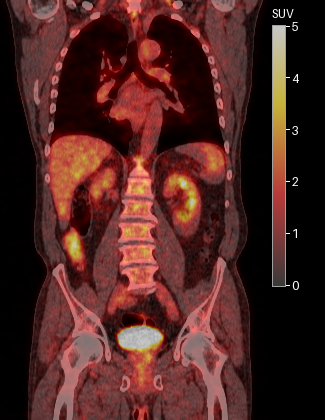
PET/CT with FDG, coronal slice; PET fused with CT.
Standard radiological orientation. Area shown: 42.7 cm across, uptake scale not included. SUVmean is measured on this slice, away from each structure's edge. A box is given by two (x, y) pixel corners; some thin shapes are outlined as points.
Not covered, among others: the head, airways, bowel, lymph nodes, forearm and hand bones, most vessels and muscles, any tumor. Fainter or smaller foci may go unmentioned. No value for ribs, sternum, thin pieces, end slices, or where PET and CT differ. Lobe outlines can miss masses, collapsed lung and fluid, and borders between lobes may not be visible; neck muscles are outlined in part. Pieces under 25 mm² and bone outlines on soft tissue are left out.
The plane lies in the middle of the trunk.
| Structure | Location | Uptake |
|---|---|---|
| right adrenal | (108, 154)-(112, 158) | - |
| bladder | (119, 330)-(162, 350) | peak above the display maximum of SUV 5 |
| left kidney | (163, 174)-(199, 235) | mean SUV 2.3 |
| right kidney | (90, 167)-(115, 198) | mean SUV 2.4 |
| liver | (49, 137)-(110, 228) | mean SUV 2.3 |
| lower lobe of the left lung | (157, 82)-(223, 153) and (167, 94)-(175, 102) | mean SUV 0.3 |
| lower lobe of the right lung | (50, 103)-(131, 155) | mean SUV 0.4 |
| middle lobe of the right lung | (56, 86)-(99, 119) | mean SUV 0.4 |
| upper lobe of the left lung | (147, 17)-(211, 87) | mean SUV 0.4 |
| upper lobe of the right lung | (59, 15)-(126, 89) | mean SUV 0.4 |
| spleen | (175, 142)-(224, 183) | mean SUV 1.6 |
| left atrium | (117, 92)-(142, 117) | - |
| aorta | (141, 99)-(162, 158) and (141, 41)-(159, 61) | mean SUV 1.5 |
| left iliac vein | (155, 281)-(177, 320) | mean SUV 1.6 |
| right iliac vein | (108, 283)-(124, 312) | mean SUV 1.7 |
| pulmonary artery | (151, 67)-(169, 81) and (102, 84)-(111, 93) | mean SUV 2.0 |
| left gluteus medius | (221, 270)-(239, 342) | mean SUV 0.8 |
| right gluteus medius | (38, 279)-(58, 350) | mean SUV 0.7 |
| left gluteus minimus | (211, 296)-(226, 344) | mean SUV 0.9 |
| right gluteus minimus | (55, 291)-(70, 344) | mean SUV 0.8 |
| left iliopsoas muscle | outline (155, 204) (157, 204) (166, 224) (173, 232) (182, 255) (182, 290) (187, 291) (198, 283) (200, 279) (208, 276) (210, 272) (213, 270) (215, 272) (215, 282) (211, 290) (201, 303) (190, 312) (183, 310) (175, 292) (169, 286) (161, 271) (156, 250) (155, 225) (158, 219) (153, 209) | mean SUV 0.8 |
| right iliopsoas muscle | outline (116, 210) (119, 255) (116, 275) (103, 302) (101, 312) (95, 314) (73, 295) (70, 287) (77, 289) (81, 285) (88, 285) (92, 289) (94, 288) (96, 253) (108, 226) (108, 221) | mean SUV 0.8 |
| left iliac bone and acetabulum | outline (218, 257) (225, 262) (225, 265) (208, 319) (208, 327) (213, 338) (212, 340) (210, 338) (209, 340) (204, 338) (189, 340) (179, 351) (179, 359) (176, 361) (174, 359) (174, 351) (181, 328) (189, 313) (199, 306) (213, 290) (216, 282) | mean SUV 1.1 |
| left ischiopubic ramus | (153, 375)-(162, 389) | mean SUV 0.9 |
| left acetabulum | (181, 358)-(185, 363) | - |
| right iliac bone and acetabulum | outline (59, 262) (63, 266) (66, 284) (72, 295) (99, 319) (107, 339) (110, 356) (108, 361) (106, 361) (104, 351) (95, 342) (73, 336) (75, 319) (59, 281) (53, 273) | mean SUV 1.0 |
| right ischiopubic ramus | (120, 375)-(129, 391) | - |
| left clavicle | (173, 0)-(181, 8) | - |
| right clavicle | (82, 2)-(91, 10) | - |
| left femur | (181, 336)-(226, 419) | mean SUV 0.7 |
| right femur | (53, 336)-(102, 419) | mean SUV 0.7 |
| left humerus | (211, 0)-(234, 10) | mean SUV 0.7 |
| right humerus | (28, 0)-(58, 20) | mean SUV 0.4 |
| right scapula | (34, 81)-(37, 104) and (67, 0)-(74, 5) and (46, 17)-(52, 21) | - |
| vertebrae (parts of 7 levels) | (126, 0)-(140, 10) and (130, 159)-(147, 175) and (125, 178)-(152, 196) and (120, 201)-(152, 218) and (118, 223)-(154, 241) and (120, 244)-(154, 263) and (122, 266)-(156, 288) | mean SUV 2.3 |
| right ribs | (90, 13)-(98, 18) and (70, 30)-(78, 36) and (60, 49)-(66, 55) and (56, 62)-(60, 70) and (52, 77)-(56, 83) and (51, 90)-(56, 96) and (50, 103)-(55, 113) and (48, 122)-(52, 132) and (45, 144)-(49, 155) and (45, 172)-(48, 181) | - |
| left ribs | (171, 15)-(180, 20) and (191, 30)-(199, 36) and (202, 45)-(207, 51) and (208, 56)-(213, 63) and (211, 69)-(215, 78) and (214, 84)-(220, 93) and (216, 99)-(221, 110) and (219, 116)-(223, 128) and (224, 141)-(228, 153) and (227, 169)-(231, 179) and (225, 201)-(228, 207) | - |
On PET there is increased uptake at (180, 180)-(185, 186) and (188, 199)-(193, 205), in or next to the left kidney (brightest of these: peak above the display maximum of SUV 5).
There is also increased uptake at (70, 240)-(77, 252) (SUV up to 4.5 here), outside the named organs.